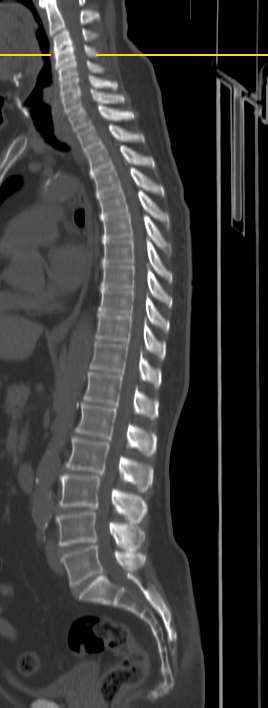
The yellow line on this side view shows where the following axial slice lies.
The line crosses the C4 vertebral body.
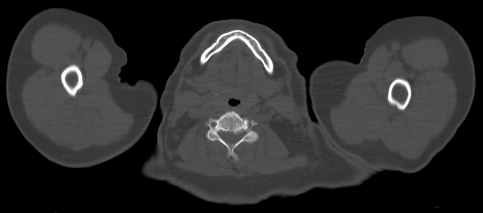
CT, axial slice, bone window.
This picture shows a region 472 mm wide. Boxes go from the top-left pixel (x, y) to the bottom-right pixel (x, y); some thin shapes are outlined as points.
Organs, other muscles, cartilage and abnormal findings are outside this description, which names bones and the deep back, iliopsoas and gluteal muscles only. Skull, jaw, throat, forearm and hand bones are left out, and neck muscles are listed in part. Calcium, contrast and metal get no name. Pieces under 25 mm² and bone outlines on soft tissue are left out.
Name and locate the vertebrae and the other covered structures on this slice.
| Structure | Location |
|---|---|
| C4 vertebra | (206, 112) to (257, 160) |
| left humerus | (388, 77) to (410, 110) |
| right humerus | (61, 63) to (82, 96) |